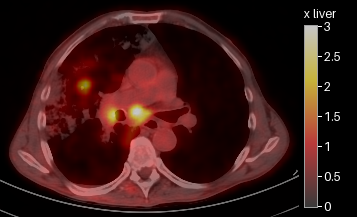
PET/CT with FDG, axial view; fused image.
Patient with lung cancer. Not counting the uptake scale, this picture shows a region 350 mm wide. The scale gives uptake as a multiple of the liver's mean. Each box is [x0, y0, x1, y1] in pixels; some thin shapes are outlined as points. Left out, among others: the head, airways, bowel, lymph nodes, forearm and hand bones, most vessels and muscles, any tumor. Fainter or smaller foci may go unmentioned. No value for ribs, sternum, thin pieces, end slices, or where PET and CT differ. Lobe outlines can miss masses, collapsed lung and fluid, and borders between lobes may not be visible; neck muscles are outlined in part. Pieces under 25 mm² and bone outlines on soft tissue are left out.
Chest.
| Structure | Location | Uptake |
|---|---|---|
| left lower lobe | [161, 124, 244, 182] | mean uptake 0.2 times the liver's |
| right lower lobe | [50, 118, 139, 184] | mean uptake 0.4 times the liver's |
| left upper lobe | [149, 24, 248, 143] | mean uptake 0.2 times the liver's |
| aorta | [129, 60, 156, 84] and [153, 127, 176, 151] | mean uptake 0.8 times the liver's |
| pulmonary artery | [109, 69, 175, 110] and [184, 115, 195, 127] | mean uptake 0.8 times the liver's |
| left deep back muscles | [150, 183, 184, 202] | mean uptake 0.4 times the liver's |
| right deep back muscles | [112, 185, 141, 202] | mean uptake 0.7 times the liver's |
| left scapula | [246, 137, 278, 161] | - |
| right scapula | outline 19,151 28,153 48,172 43,172 26,162 19,154 | - |
| sternum | [130, 13, 160, 23] | - |
| vertebrae (parts of two levels) | [129, 139, 157, 169] and [130, 169, 138, 180] and [150, 171, 157, 178] and [136, 177, 158, 195] | - |
| right ribs | [57, 39, 80, 65] and [41, 87, 49, 100] and [38, 113, 44, 129] and [42, 142, 52, 165] and outline 125,164 129,167 129,174 113,189 99,194 77,194 69,188 71,184 82,189 106,185 120,175 | - |
| left ribs | [223, 47, 240, 67] and [245, 89, 251, 101] and [248, 114, 254, 129] and [233, 147, 248, 170] and outline 159,160 180,179 201,186 188,188 175,183 158,170 | - |
There is a focus of increased uptake in the chest, near the midline, next to the pulmonary artery and the right lower lobe (peak over 3 x liver, where the scale ends), at [128, 106, 152, 127]. There is a focus of increased uptake in the right lung field (peak uptake 2.5 times the liver's mean), at [77, 79, 90, 93]. There is a focus of increased uptake in the chest, right of the midline, next to the pulmonary artery and the right lower lobe (peak uptake 2.5 times the liver's mean), at [105, 109, 118, 123].